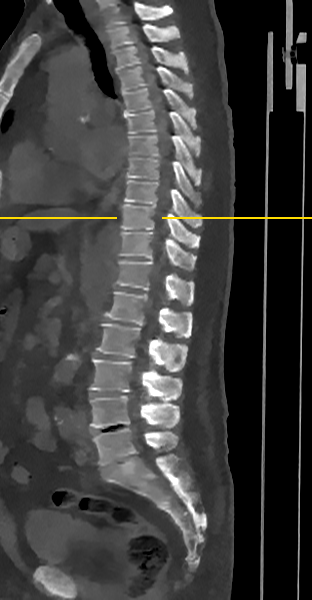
The yellow line on this side view shows where the following axial slice lies.
The line runs through the body of T10.
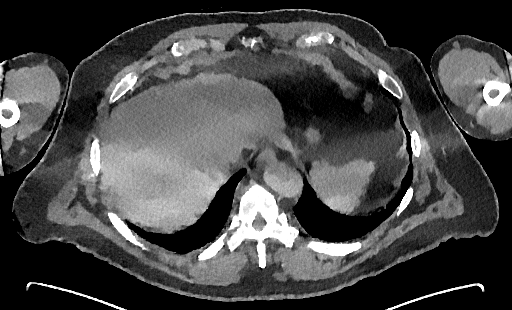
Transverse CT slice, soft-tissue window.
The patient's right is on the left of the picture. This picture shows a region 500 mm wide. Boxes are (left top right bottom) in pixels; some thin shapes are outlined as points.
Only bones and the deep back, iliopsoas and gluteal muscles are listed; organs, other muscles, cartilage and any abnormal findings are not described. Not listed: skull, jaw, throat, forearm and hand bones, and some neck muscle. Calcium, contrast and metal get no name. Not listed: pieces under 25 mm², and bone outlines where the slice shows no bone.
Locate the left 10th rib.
At (306 240 360 255) and (279 214 298 238).
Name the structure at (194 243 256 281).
Right deep back muscles.
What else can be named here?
T10 vertebra: (228 185 293 250)
Left 9th rib: (398 188 413 213)
Right 9th rib: (109 213 143 248)
Right 10th rib: outline 234,217 237,218 238,225 228,236 226,242 210,258 198,259 203,251 227,231
Right 7th rib: (111 74 136 101)
Right 8th rib: (91 139 99 173)
Right humerus: (0 99 19 127)
Left humerus: (484 79 509 106)
Part of T9: (257 243 265 267)
Left 8th rib: (412 131 419 156)
Left 7th rib: (378 71 400 98)
Left deep back muscles: (268 243 325 276)